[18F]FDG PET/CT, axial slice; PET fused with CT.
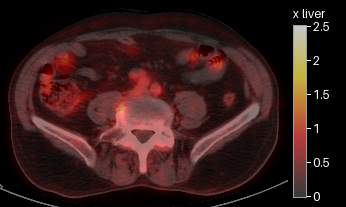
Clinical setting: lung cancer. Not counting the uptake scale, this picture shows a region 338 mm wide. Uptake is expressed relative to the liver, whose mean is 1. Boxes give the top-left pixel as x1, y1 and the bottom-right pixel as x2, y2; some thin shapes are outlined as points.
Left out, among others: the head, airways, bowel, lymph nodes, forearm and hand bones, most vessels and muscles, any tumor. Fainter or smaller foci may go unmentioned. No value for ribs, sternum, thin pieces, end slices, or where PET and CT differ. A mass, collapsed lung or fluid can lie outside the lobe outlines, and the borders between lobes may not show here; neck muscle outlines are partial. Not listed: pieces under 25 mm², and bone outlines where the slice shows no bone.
Level of the iliac crests.
Anatomy and uptake:
- Left common iliac artery: x1=150 y1=83 x2=160 y2=94
- Right common iliac artery: x1=138 y1=77 x2=149 y2=88
- Left common iliac vein: x1=140 y1=89 x2=148 y2=94
- Right common iliac vein: x1=128 y1=86 x2=140 y2=96
- Left deep back muscles: x1=149 y1=154 x2=189 y2=184; mean uptake 0.3 times the liver's
- Right deep back muscles: x1=97 y1=149 x2=137 y2=182; mean uptake 0.3 times the liver's
- Left gluteus medius: x1=210 y1=144 x2=222 y2=152 and x1=229 y1=134 x2=238 y2=140
- Right gluteus medius: outline 45,135 53,136 69,145 76,151 78,157 72,157 58,149 45,138
- Left psoas: x1=176 y1=92 x2=204 y2=126; mean uptake 0.3 times the liver's
- Right psoas: x1=89 y1=92 x2=120 y2=123; mean uptake 0.4 times the liver's
- Left ilium: outline 254,103 258,105 254,117 216,141 195,162 192,160 191,152 199,141 227,125; mean uptake 0.3 times the liver's
- Right ilium: outline 33,117 84,140 94,153 93,164 88,165 72,146 38,127; mean uptake 0.5 times the liver's
- Vertebrae (parts of two levels): outline 123,110 161,120 173,135 171,145 162,140 153,144 145,157 145,169 140,167 139,155 130,144 120,143 106,134 106,137 100,139 101,134 116,124 116,116 and x1=157 y1=141 x2=165 y2=145; mean uptake 0.6 times the liver's